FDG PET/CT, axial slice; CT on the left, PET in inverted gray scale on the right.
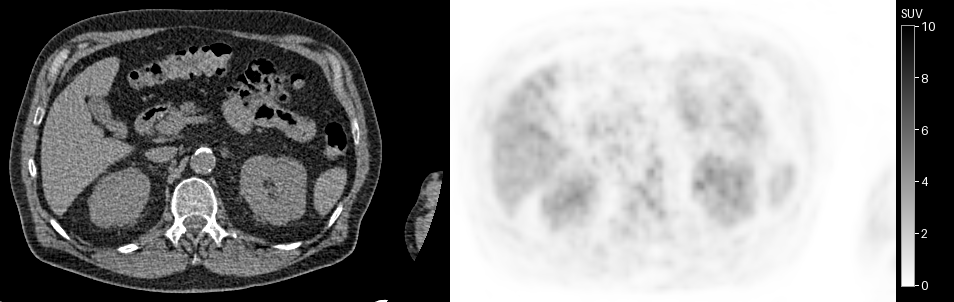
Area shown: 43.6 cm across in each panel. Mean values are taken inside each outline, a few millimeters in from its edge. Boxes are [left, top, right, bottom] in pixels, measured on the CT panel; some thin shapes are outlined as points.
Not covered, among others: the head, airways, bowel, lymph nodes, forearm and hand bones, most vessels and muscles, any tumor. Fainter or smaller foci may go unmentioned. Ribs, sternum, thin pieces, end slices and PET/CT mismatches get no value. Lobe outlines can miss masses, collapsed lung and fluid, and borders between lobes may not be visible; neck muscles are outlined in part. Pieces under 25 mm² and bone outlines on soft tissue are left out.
The slice passes through the abdomen.
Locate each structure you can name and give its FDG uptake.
Outlined structures:
- Gallbladder: [88, 95, 113, 125]; SUVmean about 1.9, below the liver
- Left kidney: [240, 155, 307, 223]; SUVmean about 2.7, similar to the liver
- Right kidney: [89, 167, 150, 227]; SUVmean about 2.7, similar to the liver
- Liver: [40, 57, 133, 214]; SUVmean about 2.4
- Pancreas: outline 185,101 191,101 197,107 196,113 175,117 158,130 155,126 158,120 165,116 166,109 177,107; SUVmean about 1.5, below the liver
- Spleen: [314, 167, 347, 214]; SUVmean about 1.7, below the liver
- Aorta: [189, 147, 214, 173]; SUVmean about 1.9, below the liver
- Inferior vena cava: [146, 146, 176, 162]; SUVmean about 1.8, below the liver
- Portal and splenic vein: [160, 117, 207, 134]
- Left deep back muscles: [202, 240, 278, 273]; SUVmean about 0.7
- Right deep back muscles: [105, 243, 190, 274]; SUVmean about 0.8
- Right psoas: [165, 211, 170, 219]
- Vertebra: [165, 178, 236, 245]; SUVmean about 2.1
- Right ribs: [34, 107, 44, 122] and [29, 158, 34, 174] and [51, 220, 68, 237] and [117, 244, 136, 251]
- Left ribs: [352, 120, 358, 142] and [329, 204, 341, 225] and [275, 243, 301, 248]
Increased uptake in or close to the left kidney lies at [247, 183, 252, 187]; peak SUV 4.4 in this picture. Increased uptake in or close to the right kidney lies at [124, 192, 130, 198]; peak SUV 4.5 in this picture.